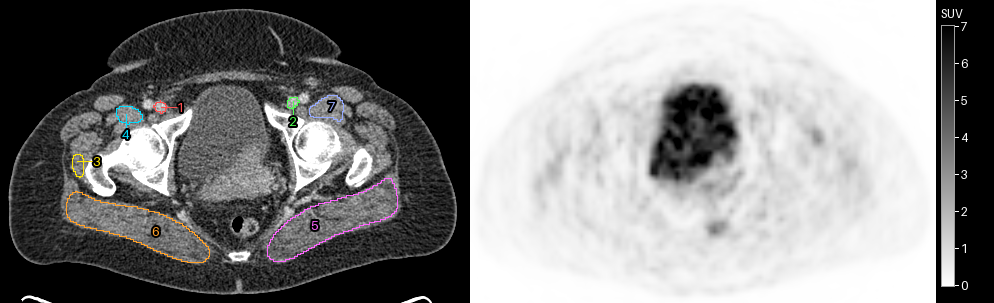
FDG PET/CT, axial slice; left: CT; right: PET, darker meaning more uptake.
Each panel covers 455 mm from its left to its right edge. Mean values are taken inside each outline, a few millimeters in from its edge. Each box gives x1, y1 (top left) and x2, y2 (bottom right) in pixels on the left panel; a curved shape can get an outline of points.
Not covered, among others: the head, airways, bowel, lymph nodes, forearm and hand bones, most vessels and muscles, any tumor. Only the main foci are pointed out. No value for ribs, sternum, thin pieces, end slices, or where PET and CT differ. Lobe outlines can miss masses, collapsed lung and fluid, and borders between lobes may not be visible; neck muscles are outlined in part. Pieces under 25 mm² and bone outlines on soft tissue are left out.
The slice passes through the pelvis.
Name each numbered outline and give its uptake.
1: right femoral vein
2: left femoral vein
3: right gluteus medius
4: right iliopsoas, SUVmean 1.1
5: left gluteus maximus, SUVmean 0.8
6: right gluteus maximus, SUVmean 0.7
7: left iliopsoas, SUVmean 1.0
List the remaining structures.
Urinary bladder: x1=179 y1=86 x2=268 y2=178; peak above SUV 7, the top of the scale
Left femoral artery: x1=300 y1=92 x2=308 y2=102
Right femoral artery: x1=143 y1=100 x2=152 y2=108
Left hip bone around the acetabulum: outline 265,104 303,119 303,126 293,143 310,159 329,162 326,172 296,192 296,165 287,137 283,130 270,123; SUVmean 1.1
Right hip bone around the acetabulum: outline 188,108 192,108 189,123 173,139 165,195 141,183 133,173 136,168 150,167 161,155 162,139 153,125 177,118; SUVmean 1.0
Coccyx or lowest sacrum: x1=230 y1=251 x2=249 y2=261
Left femur: x1=296 y1=121 x2=372 y2=185; SUVmean 0.7
Right femur: x1=85 y1=127 x2=164 y2=195; SUVmean 0.8